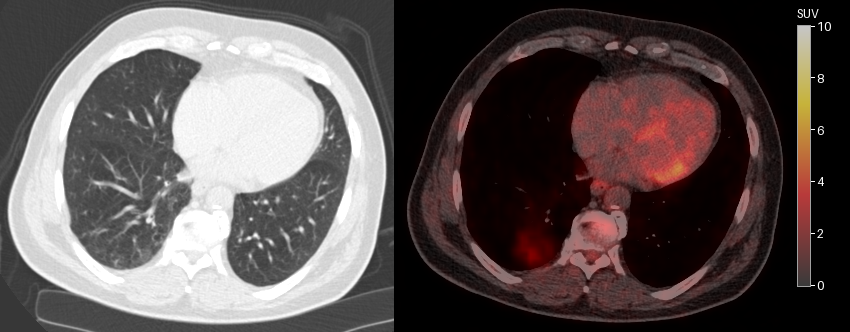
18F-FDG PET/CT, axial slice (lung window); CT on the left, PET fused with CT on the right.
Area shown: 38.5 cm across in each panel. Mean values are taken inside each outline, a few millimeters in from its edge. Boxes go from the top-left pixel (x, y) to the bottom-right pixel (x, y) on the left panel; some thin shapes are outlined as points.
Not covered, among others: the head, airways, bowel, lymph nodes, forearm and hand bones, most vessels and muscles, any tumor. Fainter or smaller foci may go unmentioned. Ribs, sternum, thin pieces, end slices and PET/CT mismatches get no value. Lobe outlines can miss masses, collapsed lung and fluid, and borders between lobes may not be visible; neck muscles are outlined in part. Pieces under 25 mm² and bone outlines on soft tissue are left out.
Thoracic level.
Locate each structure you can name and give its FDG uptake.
The left lower lobe is at (227, 159) to (348, 286), SUVmean 0.3. Right lower lobe (62, 139) to (192, 269): SUVmean 0.4 outside the focus. Right middle lobe, (67, 48) to (201, 155), SUVmean 0.2. Left upper lobe, (305, 78) to (351, 169), SUVmean 0.4. Myocardium outline (298, 93) (311, 99) (320, 115) (320, 132) (314, 150) (291, 177) (272, 184) (252, 183) (247, 176) (274, 173) (295, 160) (312, 134) (312, 108) (300, 101) (287, 104) (230, 147) (232, 131) (264, 105): SUVmean 2.6. Left atrium (201, 153) to (246, 178): SUVmean 1.6. Right atrium (173, 88) to (229, 160): SUVmean 1.4. Left ventricle, (232, 102) to (312, 175), SUVmean 2.5. The right ventricle is at (208, 73) to (297, 132), SUVmean 1.4. Aorta, (205, 187) to (232, 209), SUVmean 1.2. Left deep back muscles, (195, 272) to (240, 304), SUVmean 0.8. The right deep back muscles are at (137, 267) to (184, 297), SUVmean 0.9. Sternum: (212, 44) to (234, 52). Vertebrae (parts of two levels): (188, 211) to (226, 229) and (173, 222) to (194, 249) and (176, 253) to (186, 260) and (198, 256) to (211, 261) and (173, 258) to (211, 277). Right ribs: (110, 47) to (127, 61) and (59, 104) to (72, 140) and (56, 171) to (63, 210) and (157, 241) to (174, 265) and outline (75, 244) (105, 272) (123, 281) (111, 283) (102, 280) (81, 260). Left ribs at (349, 118) to (360, 157) and (336, 190) to (349, 223) and (211, 246) to (225, 274) and outline (305, 268) (308, 269) (300, 280) (281, 294) (272, 298) (253, 295) (253, 293) (271, 290).
Focal uptake in the right lower lobe, at (131, 249) to (137, 259): peak SUV 3.5 in this picture.